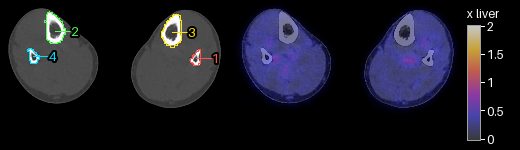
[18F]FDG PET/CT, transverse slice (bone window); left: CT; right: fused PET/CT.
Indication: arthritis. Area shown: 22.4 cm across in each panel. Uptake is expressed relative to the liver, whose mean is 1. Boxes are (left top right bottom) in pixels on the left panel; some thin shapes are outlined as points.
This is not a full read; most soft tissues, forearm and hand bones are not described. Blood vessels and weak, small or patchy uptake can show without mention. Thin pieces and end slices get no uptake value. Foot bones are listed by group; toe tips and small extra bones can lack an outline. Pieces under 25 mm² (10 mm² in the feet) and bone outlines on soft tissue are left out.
Lower legs.
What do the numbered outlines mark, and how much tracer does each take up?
1: left fibula
2: right tibia, mean uptake 0.1 times the liver's
3: left tibia, mean uptake 0.1 times the liver's
4: right fibula